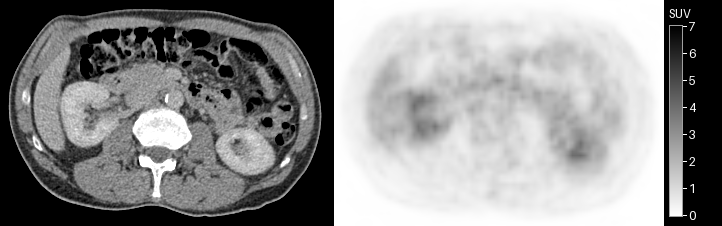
FDG PET/CT, axial view; left: CT; right: PET, darker meaning more uptake.
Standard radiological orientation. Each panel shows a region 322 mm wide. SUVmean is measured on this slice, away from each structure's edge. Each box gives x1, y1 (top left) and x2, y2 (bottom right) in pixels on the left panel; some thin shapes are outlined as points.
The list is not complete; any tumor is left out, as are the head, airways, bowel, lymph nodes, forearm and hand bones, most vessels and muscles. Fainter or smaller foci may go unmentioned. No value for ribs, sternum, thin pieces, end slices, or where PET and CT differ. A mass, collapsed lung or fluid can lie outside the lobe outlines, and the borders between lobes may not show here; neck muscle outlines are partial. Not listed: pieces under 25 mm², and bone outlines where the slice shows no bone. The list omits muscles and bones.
The slice passes through the abdomen.
On this slice:
Left kidney: x1=215 y1=129 x2=274 y2=174; SUVmean 2.6
Right kidney: x1=60 y1=81 x2=116 y2=146; SUVmean 2.6
Liver: x1=34 y1=46 x2=70 y2=151; SUVmean 2.0
Pancreas: x1=124 y1=64 x2=165 y2=85; SUVmean 1.8
Aorta: x1=164 y1=89 x2=183 y2=108; SUVmean 1.8
Inferior vena cava: x1=126 y1=86 x2=156 y2=106; SUVmean 1.7